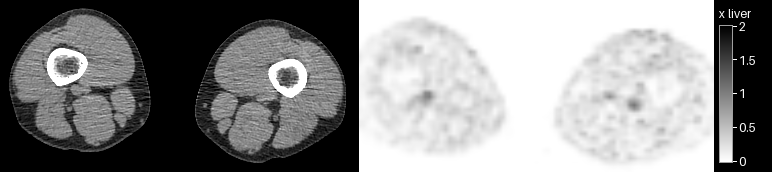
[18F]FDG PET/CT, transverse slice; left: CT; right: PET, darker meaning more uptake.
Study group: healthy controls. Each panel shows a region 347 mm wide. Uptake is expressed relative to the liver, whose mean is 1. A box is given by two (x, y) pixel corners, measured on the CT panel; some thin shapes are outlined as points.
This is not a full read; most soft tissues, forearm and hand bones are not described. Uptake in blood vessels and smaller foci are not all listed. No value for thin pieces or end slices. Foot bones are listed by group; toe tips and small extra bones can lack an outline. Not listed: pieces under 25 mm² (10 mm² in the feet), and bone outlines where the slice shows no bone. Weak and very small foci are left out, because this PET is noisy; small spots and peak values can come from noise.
Thigh level.
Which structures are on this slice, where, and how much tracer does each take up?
On this slice:
- Left femur: (268, 58)-(306, 97); mean uptake 0.2 times the liver's
- Right femur: (47, 48)-(87, 85); mean uptake 0.2 times the liver's